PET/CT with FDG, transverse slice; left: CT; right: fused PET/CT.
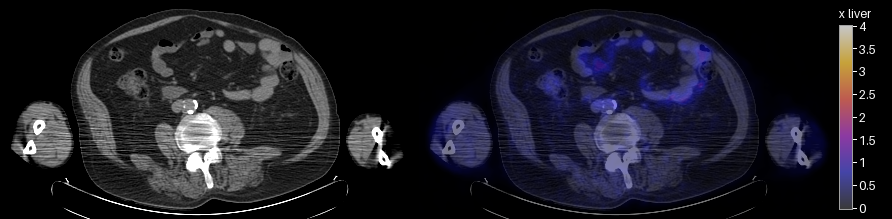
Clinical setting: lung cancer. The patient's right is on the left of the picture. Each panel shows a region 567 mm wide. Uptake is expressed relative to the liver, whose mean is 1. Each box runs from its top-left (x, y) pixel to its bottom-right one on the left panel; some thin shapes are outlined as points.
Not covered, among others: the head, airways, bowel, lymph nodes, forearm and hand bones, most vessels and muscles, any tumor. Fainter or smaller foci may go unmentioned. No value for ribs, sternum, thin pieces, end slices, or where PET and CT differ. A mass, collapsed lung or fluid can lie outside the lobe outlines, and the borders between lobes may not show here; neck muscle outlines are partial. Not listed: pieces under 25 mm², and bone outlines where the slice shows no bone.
The slice passes through the abdomen.
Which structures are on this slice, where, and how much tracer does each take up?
[{"structure": "aorta", "location": "(183, 99) to (196, 111)"}, {"structure": "inferior vena cava", "location": "(172, 99) to (183, 112)"}, {"structure": "left deep back muscles", "location": "(213, 156) to (259, 189)", "uptake": "mean uptake 0.2 times the liver's"}, {"structure": "right deep back muscles", "location": "(151, 171) to (204, 196)", "uptake": "mean uptake 0.3 times the liver's"}, {"structure": "left psoas", "location": "(211, 108) to (242, 142)", "uptake": "mean uptake 0.2 times the liver's"}, {"structure": "right psoas", "location": "(156, 124) to (176, 158)", "uptake": "mean uptake 0.2 times the liver's"}, {"structure": "vertebrae (parts of two levels)", "location": "outline (200, 114) (207, 115) (213, 119) (216, 122) (220, 130) (220, 138) (214, 145) (220, 150) (221, 158) (219, 161) (216, 161) (215, 156) (210, 151) (215, 146) (212, 144) (212, 142) (209, 139) (212, 134) (208, 132) (200, 123) (194, 121) (196, 120) (197, 116) and (176, 127) to (198, 152) and (193, 153) to (215, 187) and (187, 153) to (197, 170)"}]